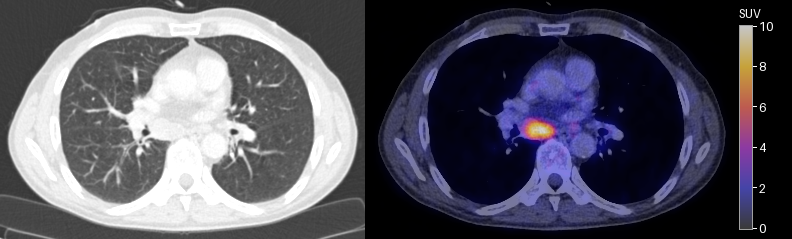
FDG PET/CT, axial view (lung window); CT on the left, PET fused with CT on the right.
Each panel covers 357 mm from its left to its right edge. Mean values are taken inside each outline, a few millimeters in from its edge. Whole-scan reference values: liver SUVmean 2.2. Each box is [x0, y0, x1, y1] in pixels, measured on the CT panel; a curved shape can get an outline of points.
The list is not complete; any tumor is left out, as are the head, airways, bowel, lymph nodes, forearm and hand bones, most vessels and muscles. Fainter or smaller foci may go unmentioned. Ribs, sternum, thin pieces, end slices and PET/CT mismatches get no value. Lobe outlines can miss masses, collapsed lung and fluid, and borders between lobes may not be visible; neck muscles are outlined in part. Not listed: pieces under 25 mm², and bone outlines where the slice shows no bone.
Thoracic level.
On this slice:
Left lower lobe: [212, 115, 312, 202]; SUVmean about 0.4, well below the liver
Right lower lobe: [61, 128, 169, 204]; SUVmean about 0.5, well below the liver
Right middle lobe: [59, 64, 149, 131]; SUVmean about 0.4, well below the liver
Left upper lobe: [195, 35, 312, 130]; SUVmean about 0.4, well below the liver
Right upper lobe: [70, 35, 188, 85]; SUVmean about 0.3, well below the liver
Aorta: [166, 69, 195, 96] and [201, 132, 226, 157]; SUVmean about 1.6, below the liver
Pulmonary artery: [196, 58, 225, 90] and [135, 112, 151, 125] and [243, 129, 254, 139]; SUVmean about 1.7, below the liver
Left deep back muscles: [190, 198, 226, 219]; SUVmean about 1.0
Right deep back muscles: [147, 198, 182, 219]; SUVmean about 0.9
Left scapula: [327, 143, 339, 162]
Right scapula: [26, 139, 55, 179]
Sternum: [169, 23, 200, 35]
Vertebrae (parts of two levels): [154, 140, 216, 204] and [181, 196, 190, 208]; SUVmean about 2.1
Right ribs: [90, 29, 117, 47] and [55, 71, 66, 93] and [50, 118, 60, 150] and [63, 168, 83, 197] and outline 166,170 169,175 168,182 148,204 126,213 110,213 112,209 128,205 150,192
Left ribs: [252, 31, 282, 51] and [309, 84, 319, 114] and [310, 137, 322, 168] and outline 205,168 227,195 241,203 254,206 259,209 259,213 249,213 221,201 203,179 and [284, 178, 306, 204]
Focal uptake in the chest, right of the midline, next to the right lower lobe and the spine, at [151, 120, 187, 141]: peak SUV 9.9 in this picture.